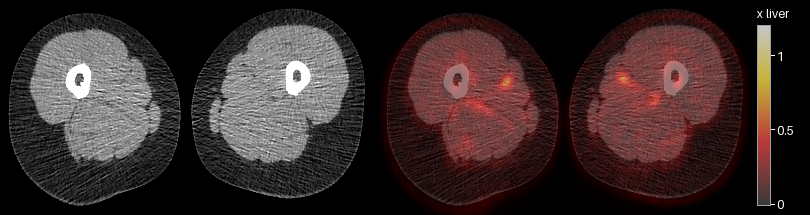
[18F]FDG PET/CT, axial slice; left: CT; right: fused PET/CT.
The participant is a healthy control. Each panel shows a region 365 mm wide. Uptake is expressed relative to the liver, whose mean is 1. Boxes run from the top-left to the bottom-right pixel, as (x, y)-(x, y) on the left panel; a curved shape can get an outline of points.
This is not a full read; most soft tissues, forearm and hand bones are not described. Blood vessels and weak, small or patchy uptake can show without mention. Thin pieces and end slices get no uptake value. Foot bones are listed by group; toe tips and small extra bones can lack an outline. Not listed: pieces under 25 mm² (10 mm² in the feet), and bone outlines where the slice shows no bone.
Thighs.
Left femur (285, 60)-(310, 95): mean uptake 0.2 times the liver's. The right femur is at (65, 63)-(90, 98), mean uptake 0.2 times the liver's.